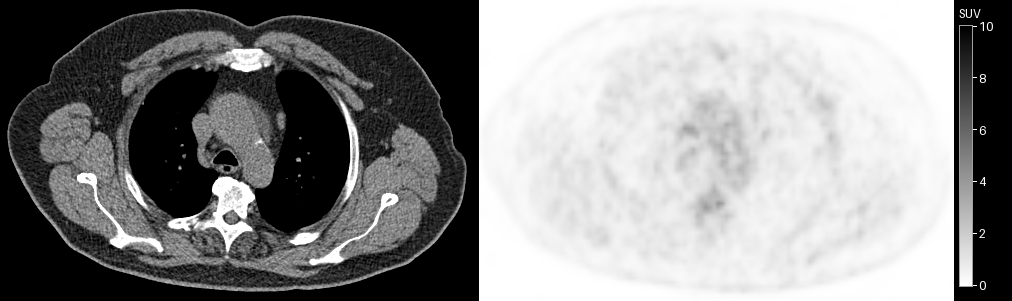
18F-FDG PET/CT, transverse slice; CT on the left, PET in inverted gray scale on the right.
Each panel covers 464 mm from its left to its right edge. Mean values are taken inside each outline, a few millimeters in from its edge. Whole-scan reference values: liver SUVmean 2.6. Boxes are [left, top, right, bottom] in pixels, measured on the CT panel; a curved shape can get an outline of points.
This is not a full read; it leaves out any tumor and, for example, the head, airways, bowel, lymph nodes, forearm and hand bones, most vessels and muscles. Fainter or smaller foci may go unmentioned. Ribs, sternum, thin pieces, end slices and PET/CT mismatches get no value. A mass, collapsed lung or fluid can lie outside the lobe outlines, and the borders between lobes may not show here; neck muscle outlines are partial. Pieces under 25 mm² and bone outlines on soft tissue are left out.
Thoracic level.
Left lower lobe: [264, 215, 296, 231]. Left upper lobe [255, 72, 348, 228]: SUVmean about 0.7, well below the liver. Right upper lobe, [131, 71, 216, 216], SUVmean about 0.8, well below the liver. The aorta is at [217, 95, 273, 187], SUVmean about 2.2, below the liver. Left deep back muscles, [234, 234, 267, 259], SUVmean about 0.6. Right deep back muscles, [191, 229, 223, 256], SUVmean about 0.8. Left scapula outline 386,193 396,195 397,201 386,206 380,212 376,223 365,235 357,240 351,240 341,249 341,260 336,262 310,262 311,259 319,258 346,241 363,234 373,223 381,205 382,196: SUVmean about 1.2. The right scapula is at outline 81,173 95,176 98,201 127,234 153,238 161,249 145,242 130,242 122,246 112,244 110,240 116,234 116,227 97,204 93,188 78,180, SUVmean about 1.3. The sternum is at [228, 48, 264, 71]. Vertebra, [195, 178, 253, 248], SUVmean about 2.5. Right ribs at [126, 174, 146, 208] and [169, 215, 197, 228]. The left ribs are at outline 341,103 350,117 357,140 356,177 345,201 346,180 351,162 351,138 and [289, 232, 317, 244].